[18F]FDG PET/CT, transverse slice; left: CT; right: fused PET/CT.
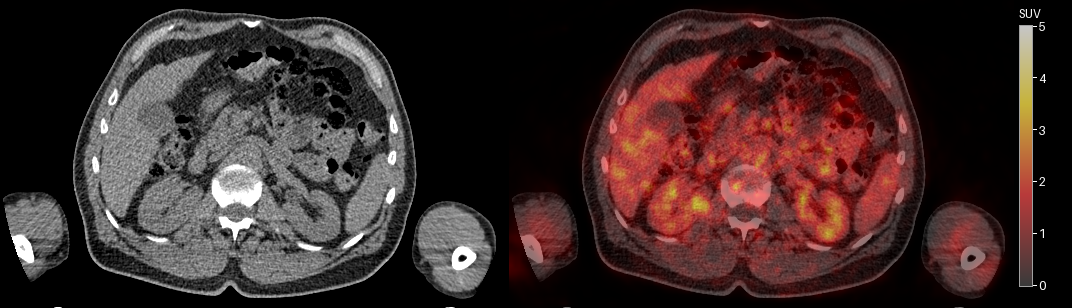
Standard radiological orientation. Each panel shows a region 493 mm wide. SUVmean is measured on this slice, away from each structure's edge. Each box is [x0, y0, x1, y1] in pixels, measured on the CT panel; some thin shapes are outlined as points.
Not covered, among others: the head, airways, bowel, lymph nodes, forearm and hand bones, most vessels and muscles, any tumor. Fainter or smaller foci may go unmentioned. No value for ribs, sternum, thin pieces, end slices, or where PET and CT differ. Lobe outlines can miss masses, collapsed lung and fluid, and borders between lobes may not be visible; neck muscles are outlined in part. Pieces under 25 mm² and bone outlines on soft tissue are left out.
Abdominal level.
| Structure | Location | Uptake |
|---|---|---|
| gallbladder | [138, 101, 174, 135] | SUVmean about 0.9 |
| left kidney | [284, 190, 339, 240] | SUVmean about 2.3 |
| right kidney | [138, 175, 202, 234] | SUVmean about 2.1 |
| liver | outline 204,51 211,51 210,57 191,77 180,82 173,97 147,101 139,108 137,118 156,136 157,149 131,196 125,215 118,217 107,206 101,190 101,156 115,110 129,88 147,70 | SUVmean about 1.8 |
| pancreas | [201, 107, 247, 149] | SUVmean about 1.3 |
| spleen | [346, 155, 387, 232] | SUVmean about 1.5 |
| stomach | [203, 91, 228, 110] | - |
| aorta | [237, 141, 260, 164] | SUVmean about 1.9 |
| inferior vena cava | [209, 150, 223, 161] | - |
| left deep back muscles | [241, 231, 316, 280] | SUVmean about 0.7 |
| right deep back muscles | [147, 231, 228, 275] | SUVmean about 0.7 |
| left psoas | [260, 190, 279, 218] | SUVmean about 0.7 |
| right psoas | [195, 193, 214, 217] | SUVmean about 1.2 |
| left humerus | [452, 246, 475, 270] | SUVmean about 0.4 |
| right humerus | [12, 235, 33, 262] | SUVmean about 0.8 |
| vertebrae (parts of two levels) | [224, 164, 245, 170] and [212, 182, 260, 206] and [220, 218, 251, 240] | - |
| right ribs | [109, 88, 117, 103] and [101, 118, 106, 132] and [92, 156, 97, 170] and [106, 210, 117, 227] and [147, 236, 165, 241] | - |
| left ribs | [391, 115, 396, 132] and [389, 151, 394, 163] and [386, 188, 394, 201] and [345, 233, 362, 246] and [300, 244, 322, 249] | - |